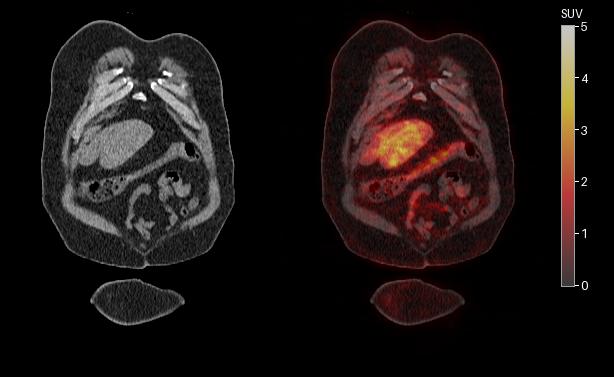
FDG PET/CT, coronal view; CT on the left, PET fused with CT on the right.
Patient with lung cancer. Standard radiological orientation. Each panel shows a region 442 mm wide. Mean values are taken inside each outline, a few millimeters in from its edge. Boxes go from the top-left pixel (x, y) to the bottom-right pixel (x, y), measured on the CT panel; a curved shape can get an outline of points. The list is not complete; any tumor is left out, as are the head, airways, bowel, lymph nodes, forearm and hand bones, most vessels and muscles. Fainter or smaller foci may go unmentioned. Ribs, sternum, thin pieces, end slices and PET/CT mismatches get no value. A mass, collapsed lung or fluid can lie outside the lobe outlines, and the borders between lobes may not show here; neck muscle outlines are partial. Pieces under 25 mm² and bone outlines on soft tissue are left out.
The plane lies in the front part of the trunk.
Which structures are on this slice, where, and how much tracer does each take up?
Liver (79, 120) to (152, 168): mean SUV 2.4. The sternum is at (136, 92) to (142, 97) and (128, 81) to (131, 85).